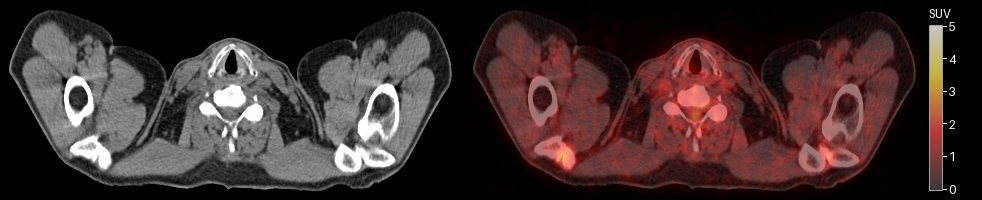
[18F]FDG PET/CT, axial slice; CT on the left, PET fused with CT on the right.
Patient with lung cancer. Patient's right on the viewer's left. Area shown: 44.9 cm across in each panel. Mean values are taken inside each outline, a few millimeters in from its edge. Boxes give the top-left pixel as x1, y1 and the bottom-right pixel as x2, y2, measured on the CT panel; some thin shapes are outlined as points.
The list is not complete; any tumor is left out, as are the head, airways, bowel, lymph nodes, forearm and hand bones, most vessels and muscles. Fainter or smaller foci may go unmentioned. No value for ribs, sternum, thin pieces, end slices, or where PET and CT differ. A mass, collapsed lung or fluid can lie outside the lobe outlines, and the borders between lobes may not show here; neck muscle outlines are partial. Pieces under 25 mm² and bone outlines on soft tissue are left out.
Level of the middle cervical spine.
The left deep back muscles (part) are at x1=241 y1=132 x2=260 y2=151, SUVmean 1.0. Left clavicle, x1=334 y1=145 x2=361 y2=171, SUVmean 0.7. Right clavicle at x1=98 y1=147 x2=111 y2=168. Left humerus x1=358 y1=84 x2=399 y2=144: SUVmean 0.6. The right humerus is at x1=64 y1=76 x2=92 y2=128, SUVmean 0.6. Left scapula x1=359 y1=143 x2=393 y2=167: SUVmean 1.0. The right scapula is at x1=70 y1=136 x2=101 y2=160, SUVmean 1.4. Cervical vertebrae (parts of two levels), x1=215 y1=86 x2=243 y2=105 and x1=201 y1=101 x2=220 y2=117 and x1=239 y1=104 x2=261 y2=119 and x1=199 y1=106 x2=209 y2=114 and x1=232 y1=126 x2=237 y2=136 and x1=222 y1=127 x2=226 y2=136 and x1=229 y1=141 x2=234 y2=150, SUVmean 1.8.